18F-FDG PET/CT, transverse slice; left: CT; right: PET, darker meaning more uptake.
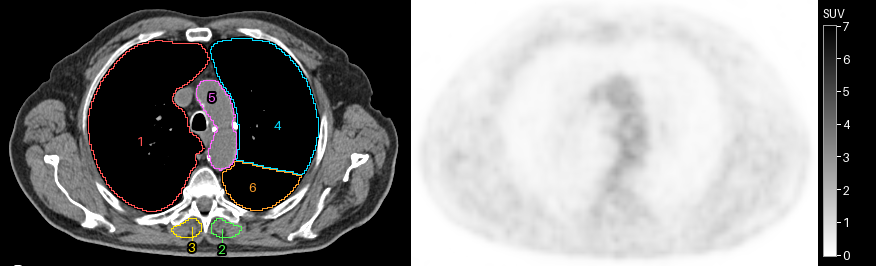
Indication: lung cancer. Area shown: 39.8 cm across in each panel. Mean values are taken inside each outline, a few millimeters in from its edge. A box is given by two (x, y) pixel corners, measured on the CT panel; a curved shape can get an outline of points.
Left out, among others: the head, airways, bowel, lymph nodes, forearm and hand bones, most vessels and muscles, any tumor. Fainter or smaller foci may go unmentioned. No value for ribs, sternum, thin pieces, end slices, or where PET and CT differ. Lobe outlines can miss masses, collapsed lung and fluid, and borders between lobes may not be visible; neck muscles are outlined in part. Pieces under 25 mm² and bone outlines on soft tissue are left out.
The slice passes through the chest.
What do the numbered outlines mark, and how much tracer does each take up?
1: right upper lobe, SUVmean about 0.3
2: left deep back muscles, SUVmean about 0.9
3: right deep back muscles, SUVmean about 1.0
4: left upper lobe, SUVmean about 0.3
5: aorta, SUVmean about 1.9
6: left lower lobe, SUVmean about 0.3
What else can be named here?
Left scapula: outline (328, 187) (330, 189) (322, 199) (323, 206) (310, 225) (313, 236) (295, 235) (289, 238) (313, 216) (321, 195) and (343, 153)-(367, 181)
Right scapula: outline (46, 155) (58, 157) (57, 179) (69, 197) (101, 216) (114, 227) (113, 231) (102, 222) (93, 227) (84, 225) (85, 212) (70, 201) (57, 185) (53, 166) (44, 160)
Sternum: (186, 27)-(211, 40)
Vertebrae (parts of two levels): (188, 168)-(219, 196) and (171, 201)-(199, 224) and (210, 201)-(238, 222) and (202, 217)-(210, 230); SUVmean about 1.6
Right ribs: outline (140, 35) (143, 35) (141, 42) (134, 43) (119, 54) (98, 81) (85, 111) (83, 130) (83, 108) (94, 80) (109, 58) and (97, 183)-(122, 210) and outline (185, 189) (189, 195) (188, 205) (165, 224) (139, 222) (140, 218) (146, 215) (159, 214) (179, 204) (184, 199)
Left ribs: outline (261, 27) (267, 32) (279, 36) (279, 42) (289, 49) (306, 72) (307, 77) (297, 64) (297, 61) (284, 48) (275, 42) (255, 37) and (316, 117)-(326, 165) and outline (305, 188) (306, 190) (302, 192) (301, 197) (289, 210) (283, 211) (275, 217) (263, 217) (263, 215) (269, 214) (271, 209) (281, 205) (283, 201) (295, 197) and (218, 190)-(244, 215)